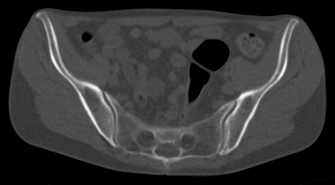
CT, axial slice, bone window.
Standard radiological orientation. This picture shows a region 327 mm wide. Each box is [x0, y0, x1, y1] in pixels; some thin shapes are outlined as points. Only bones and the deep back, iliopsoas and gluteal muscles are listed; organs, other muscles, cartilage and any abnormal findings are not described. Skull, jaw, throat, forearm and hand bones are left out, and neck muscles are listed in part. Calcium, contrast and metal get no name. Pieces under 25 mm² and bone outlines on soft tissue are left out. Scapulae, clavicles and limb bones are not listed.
The slice passes through the pelvis.
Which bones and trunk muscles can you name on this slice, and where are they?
Left hip bone: outline 292,18 299,21 288,42 284,75 262,96 238,146 220,155 223,127 234,109 233,102 246,90 267,81 276,71 286,25. The right hip bone is at outline 41,10 46,12 52,24 67,69 92,82 103,93 113,116 113,143 99,134 76,90 54,67 44,24 36,17. Sacrum at outline 107,95 115,99 125,113 143,124 159,128 189,127 210,118 225,104 232,104 232,109 221,122 222,140 218,153 213,157 183,158 166,167 161,160 141,153 128,153 117,146 114,140 116,115. Left deep back muscles: [182, 160, 197, 166]. Right deep back muscles at [132, 156, 160, 166]. The left gluteus maximus is at outline 287,114 292,116 292,127 286,135 232,158 253,133. Right gluteus maximus: outline 36,97 47,100 62,113 94,131 114,147 121,158 48,126 36,110. Left gluteus medius: outline 307,40 314,45 320,63 317,82 311,92 252,129 250,125 262,103 301,73. Right gluteus medius at outline 24,37 32,40 35,59 47,78 80,103 86,118 73,115 33,89 22,72 19,59. The left gluteus minimus is at outline 295,30 303,34 300,65 291,79 273,90 289,64 290,40. Right gluteus minimus: outline 36,26 40,26 43,33 47,58 67,85 53,79 42,67 35,49. Left iliopsoas: [229, 26, 283, 90]. Right iliopsoas: [58, 31, 109, 82].